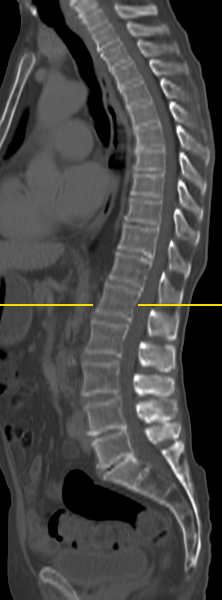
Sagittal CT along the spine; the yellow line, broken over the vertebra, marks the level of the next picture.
The slice is at L1.
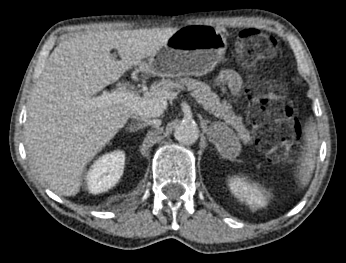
Transverse CT slice, soft-tissue window.
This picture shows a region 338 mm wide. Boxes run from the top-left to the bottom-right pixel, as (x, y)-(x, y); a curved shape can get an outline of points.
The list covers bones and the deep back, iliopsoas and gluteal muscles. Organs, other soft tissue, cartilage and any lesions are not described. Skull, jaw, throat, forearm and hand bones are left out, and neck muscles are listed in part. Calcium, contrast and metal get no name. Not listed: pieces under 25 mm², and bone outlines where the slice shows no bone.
Part of T12: (172, 208)-(177, 229). L1 vertebra at (152, 145)-(194, 213). The left 9th rib is at (314, 99)-(320, 115). Left 10th rib at (320, 141)-(325, 160). The left 11th rib is at (289, 201)-(305, 215). Left 12th rib at (224, 219)-(243, 227). Right 9th rib at (20, 107)-(25, 121). Right 10th rib: (20, 144)-(25, 157). The right 11th rib is at (46, 190)-(60, 201). The right 12th rib is at (92, 211)-(113, 217). Left deep back muscles at (181, 210)-(243, 240). Right deep back muscles: (104, 210)-(166, 234).